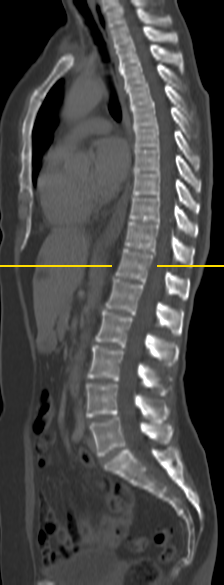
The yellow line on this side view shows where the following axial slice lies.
Level: T12.
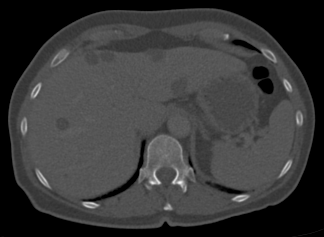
Axial CT, bone window.
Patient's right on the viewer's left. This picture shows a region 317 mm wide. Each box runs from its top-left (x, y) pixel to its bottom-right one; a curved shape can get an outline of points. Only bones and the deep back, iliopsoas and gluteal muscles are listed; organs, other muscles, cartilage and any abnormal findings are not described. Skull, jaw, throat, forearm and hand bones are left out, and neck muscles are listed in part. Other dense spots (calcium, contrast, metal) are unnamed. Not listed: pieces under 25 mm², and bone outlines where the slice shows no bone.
Part of T11: (165, 203) to (170, 209). The T12 vertebra is at (145, 134) to (186, 192). The left 7th rib is at (261, 48) to (275, 61). Left 8th rib at (282, 79) to (290, 90). The left 9th rib is at (296, 111) to (301, 124). Left 10th rib at (279, 159) to (292, 176). Left 11th rib at (233, 194) to (249, 201). The left 12th rib is at (187, 168) to (193, 180). Right 7th rib: (51, 50) to (67, 65). The right 8th rib is at (31, 82) to (41, 96). Right 9th rib: (21, 117) to (26, 133). The right 10th rib is at (36, 168) to (49, 187). Right 11th rib at (81, 202) to (98, 207). The right 12th rib is at (139, 169) to (145, 181). The left deep back muscles are at (174, 188) to (224, 213). Right deep back muscles: (107, 188) to (161, 213).